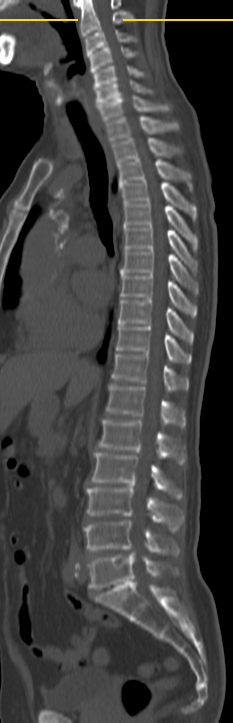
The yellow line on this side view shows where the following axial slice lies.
The slice is at C2.
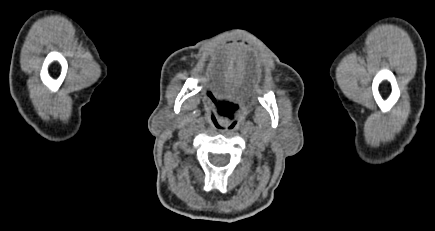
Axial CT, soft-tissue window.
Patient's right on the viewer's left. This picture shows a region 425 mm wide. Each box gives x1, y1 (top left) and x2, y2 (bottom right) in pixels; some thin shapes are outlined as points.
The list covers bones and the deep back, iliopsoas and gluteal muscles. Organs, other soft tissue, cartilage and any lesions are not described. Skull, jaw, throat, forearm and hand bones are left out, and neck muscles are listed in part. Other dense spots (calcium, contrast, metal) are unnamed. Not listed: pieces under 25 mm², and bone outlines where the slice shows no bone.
C2 at x1=194 y1=134 x2=244 y2=193. Left humerus: x1=372 y1=69 x2=399 y2=113. Right humerus at x1=40 y1=52 x2=66 y2=92.